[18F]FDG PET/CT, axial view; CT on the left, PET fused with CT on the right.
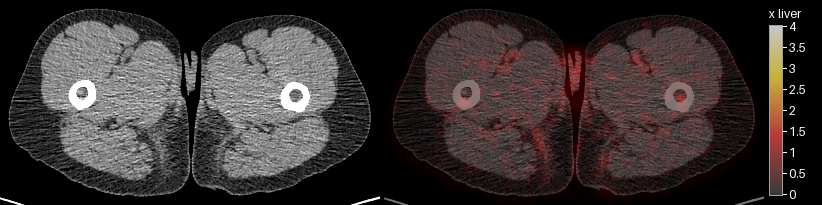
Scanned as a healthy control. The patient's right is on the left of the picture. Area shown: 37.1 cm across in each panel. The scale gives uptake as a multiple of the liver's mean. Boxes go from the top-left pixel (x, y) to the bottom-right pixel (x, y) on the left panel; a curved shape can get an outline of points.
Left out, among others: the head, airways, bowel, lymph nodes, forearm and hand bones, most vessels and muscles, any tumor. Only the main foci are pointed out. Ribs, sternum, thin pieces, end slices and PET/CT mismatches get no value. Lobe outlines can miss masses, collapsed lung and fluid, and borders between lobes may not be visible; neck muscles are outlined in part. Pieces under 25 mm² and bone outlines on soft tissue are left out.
Upper thighs.
Anatomy and uptake:
Left gluteus maximus: (229, 120) to (325, 175); about 0.2 x liver
Right gluteus maximus: (63, 120) to (146, 175); about 0.2 x liver
Left femur: (280, 82) to (309, 112); about 0.4 x liver
Right femur: (68, 79) to (95, 109); about 0.3 x liver